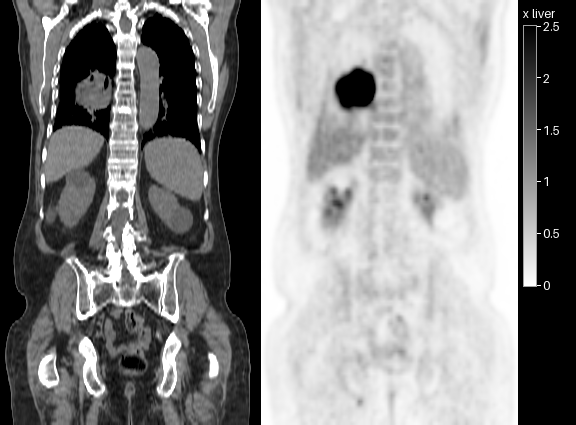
FDG PET/CT, coronal reformat; CT on the left, PET in inverted gray scale on the right.
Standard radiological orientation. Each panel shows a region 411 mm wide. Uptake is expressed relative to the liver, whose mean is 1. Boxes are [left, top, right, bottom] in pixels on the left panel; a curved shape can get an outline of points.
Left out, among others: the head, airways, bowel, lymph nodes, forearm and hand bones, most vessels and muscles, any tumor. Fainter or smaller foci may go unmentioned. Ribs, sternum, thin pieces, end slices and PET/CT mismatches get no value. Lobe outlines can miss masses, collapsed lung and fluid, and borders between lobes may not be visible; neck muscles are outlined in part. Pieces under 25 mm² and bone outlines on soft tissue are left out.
The plane lies in the back part of the trunk.
Left kidney [149, 187, 191, 227]: mean uptake 0.8 times the liver's. Right kidney, [58, 172, 94, 227], mean uptake 1.0 times the liver's. Liver, [45, 125, 103, 180], mean uptake on this slice 1.0 times the whole liver's mean. Left lower lobe, [141, 78, 199, 149], mean uptake 0.5 times the liver's. Right lower lobe, [54, 84, 110, 140], mean uptake 0.7 times the liver's. Left upper lobe [141, 12, 195, 93]: mean uptake 0.2 times the liver's. The right upper lobe is at [59, 22, 115, 86], mean uptake 0.4 times the liver's. Spleen, [145, 137, 202, 199], mean uptake 0.8 times the liver's. Aorta, [136, 47, 159, 130], mean uptake 0.7 times the liver's. Left deep back muscles at [131, 0, 140, 2]. Right deep back muscles at [100, 0, 113, 8]. The left gluteus maximus is at [187, 381, 213, 424] and [206, 312, 229, 355], mean uptake 0.3 times the liver's. The right gluteus maximus is at [29, 309, 49, 358] and [54, 397, 70, 424], mean uptake 0.3 times the liver's. Left gluteus medius, [178, 262, 204, 330], mean uptake 0.3 times the liver's. Right gluteus medius [50, 262, 74, 324]: mean uptake 0.3 times the liver's. Left psoas at [138, 200, 146, 230]. The right psoas is at [91, 197, 106, 246]. Left ilium, [161, 253, 184, 321], mean uptake 0.5 times the liver's. Left hip bone, [157, 331, 181, 396], mean uptake 0.3 times the liver's. The right ilium is at [66, 256, 92, 318], mean uptake 0.6 times the liver's. Right hip bone, [78, 337, 104, 396], mean uptake 0.3 times the liver's. Sacrum [89, 272, 162, 311]: mean uptake 0.5 times the liver's. The left clavicle is at [171, 0, 181, 2]. Right clavicle: [64, 0, 74, 5]. The left femur is at [209, 356, 218, 377]. The right femur is at [38, 356, 58, 386], mean uptake 0.2 times the liver's. The left scapula is at outline 182,0 208,0 210,3 210,8 207,9 208,43 216,59 217,75 216,96 214,108 211,111 209,111 208,106 212,99 213,75 206,31 197,19 193,18 190,12 184,8, mean uptake 0.4 times the liver's. Right scapula outline 63,3 67,3 66,15 64,15 63,18 60,18 59,21 57,22 57,24 54,25 54,27 50,28 49,33 47,34 47,40 44,47 44,86 42,87 42,90 40,94 41,105 44,106 44,111 40,111 40,91 43,83 42,62 44,55 44,44 45,43 45,28 43,27 42,19 43,16 48,16 49,19 55,19 56,16 59,15 60,9 62,8: mean uptake 0.5 times the liver's. The vertebrae (parts of 17 levels) are at [114, 0, 129, 11] and [127, 3, 145, 18] and [98, 9, 120, 21] and [113, 19, 136, 36] and [117, 37, 136, 52] and [118, 53, 134, 65] and [118, 66, 133, 80] and [116, 81, 134, 93] and [113, 94, 135, 111] and [113, 109, 136, 127] and [110, 125, 137, 143] and [108, 147, 137, 165] and [107, 166, 136, 186] and [108, 187, 119, 205] and [124, 187, 134, 205] and [108, 206, 114, 218] and [129, 209, 132, 218] and outline 127,222 134,231 142,231 145,234 145,240 137,240 136,236 130,236 127,241 126,252 122,234 and [103, 228, 111, 240] and [106, 237, 135, 265] and [128, 253, 154, 271] and [96, 259, 121, 274], mean uptake 0.8 times the liver's. The right ribs are at outline 92,12 97,12 96,18 92,18 91,21 87,21 86,24 83,24 82,27 78,27 72,36 70,36 70,31 74,25 81,22 82,19 86,18 86,16 91,16 and [108, 25, 112, 27] and [113, 37, 115, 43] and [58, 47, 63, 58] and [53, 66, 58, 74] and [52, 78, 56, 86] and [52, 91, 57, 99] and [51, 106, 55, 118] and [47, 125, 51, 136] and [42, 147, 45, 161] and [41, 175, 44, 186] and [40, 209, 41, 218]. Left ribs at outline 148,3 159,3 159,5 164,6 165,9 170,9 178,21 174,21 169,15 163,15 163,12 157,11 156,8 146,8 and [138, 19, 143, 27] and [185, 28, 192, 40] and [138, 37, 139, 43] and [193, 47, 198, 55] and [195, 62, 200, 71] and [196, 78, 201, 86] and [197, 94, 200, 105] and [198, 116, 200, 127] and [201, 141, 204, 152] and [204, 172, 207, 186] and [205, 209, 208, 218].
An area of increased uptake lies in the right lung field, in or next to the right lower lobe, covering [73, 66, 115, 111]; peak above 2.5 times the liver's mean, the top of the scale.